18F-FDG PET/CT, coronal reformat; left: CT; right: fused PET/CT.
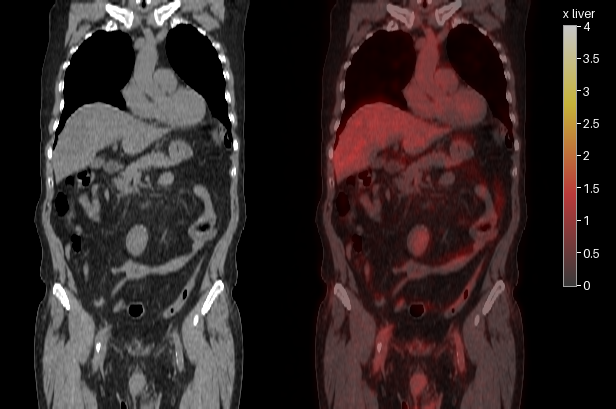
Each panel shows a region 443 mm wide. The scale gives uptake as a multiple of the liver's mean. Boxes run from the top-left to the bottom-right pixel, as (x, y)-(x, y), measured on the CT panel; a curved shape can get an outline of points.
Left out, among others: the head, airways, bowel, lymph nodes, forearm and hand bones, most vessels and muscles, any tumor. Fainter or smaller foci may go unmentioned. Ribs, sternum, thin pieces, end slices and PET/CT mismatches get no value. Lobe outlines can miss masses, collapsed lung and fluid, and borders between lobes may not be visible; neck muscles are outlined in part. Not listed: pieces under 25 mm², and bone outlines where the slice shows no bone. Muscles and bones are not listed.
The plane lies in the middle of the trunk.
Outlined structures:
Gallbladder: (91, 159)-(103, 168)
Liver: (52, 103)-(168, 183); here 1.0 times the whole liver's mean
Lower lobe of the left lung: (228, 128)-(230, 136)
Lower lobe of the right lung: outline (64, 103) (77, 103) (77, 105) (76, 108) (70, 112) (70, 115) (67, 116) (66, 121) (63, 122) (58, 133) (56, 133) (61, 121)
Middle lobe of the right lung: (64, 78)-(126, 108); about 0.3 x liver
Upper lobe of the left lung: (166, 25)-(230, 127); about 0.2 x liver
Upper lobe of the right lung: (65, 31)-(133, 83); about 0.2 x liver
Pancreas: outline (147, 153) (163, 153) (169, 159) (179, 159) (179, 161) (177, 164) (171, 164) (170, 168) (154, 168) (153, 164) (150, 165) (150, 168) (141, 168) (130, 181) (133, 193) (122, 196) (121, 190) (115, 186) (114, 178) (120, 178) (121, 172) (124, 172) (131, 162) (136, 162) (137, 159) (140, 159) (141, 156) (146, 156); about 0.5 x liver
Stomach with its contents: (169, 140)-(192, 161); about 0.5 x liver
Heart muscle: (160, 87)-(206, 127); about 0.6 x liver
Right atrium: (122, 81)-(151, 118); about 0.7 x liver
Left ventricle: (172, 94)-(201, 121); about 0.7 x liver
Right ventricle: (151, 103)-(165, 124)
Aorta: (134, 44)-(160, 99) and (128, 225)-(147, 255); about 0.8 x liver
Left external iliac or femoral artery: (173, 331)-(183, 367)
Right external iliac or femoral artery: outline (103, 328) (105, 328) (105, 330) (99, 340) (99, 358) (96, 367) (93, 367) (92, 362) (95, 352) (95, 337) (97, 336) (98, 331) (102, 331)
Right external iliac or femoral vein: (100, 337)-(105, 361)
Portal or splenic vein: (112, 140)-(116, 149)
Pulmonary trunk: (154, 69)-(176, 93); about 0.7 x liver